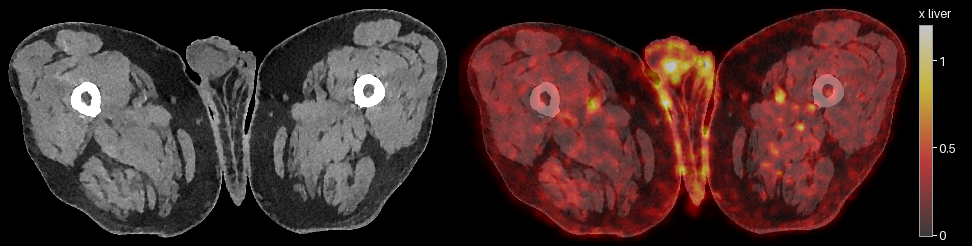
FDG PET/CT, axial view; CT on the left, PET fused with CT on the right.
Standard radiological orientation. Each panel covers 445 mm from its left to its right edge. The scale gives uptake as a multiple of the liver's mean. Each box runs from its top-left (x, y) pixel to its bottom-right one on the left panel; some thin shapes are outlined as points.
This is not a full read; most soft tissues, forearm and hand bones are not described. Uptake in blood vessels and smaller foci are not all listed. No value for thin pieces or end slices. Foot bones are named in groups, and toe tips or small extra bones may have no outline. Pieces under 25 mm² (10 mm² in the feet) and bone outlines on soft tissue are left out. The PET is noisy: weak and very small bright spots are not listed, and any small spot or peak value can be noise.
Thigh level.
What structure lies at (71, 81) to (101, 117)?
Right femur, mean uptake 0.2 times the liver's.
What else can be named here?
Left femur: (354, 73) to (385, 106); mean uptake 0.2 times the liver's
Focal uptake between the thighs, at (204, 59) to (229, 73): peak over 1.2 x liver, where the scale ends.